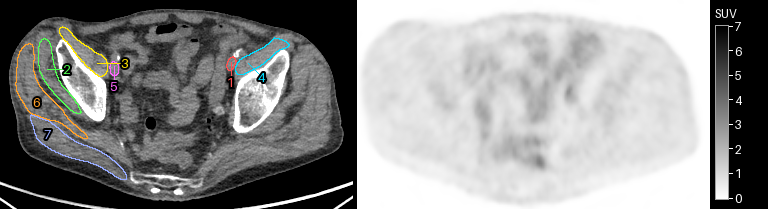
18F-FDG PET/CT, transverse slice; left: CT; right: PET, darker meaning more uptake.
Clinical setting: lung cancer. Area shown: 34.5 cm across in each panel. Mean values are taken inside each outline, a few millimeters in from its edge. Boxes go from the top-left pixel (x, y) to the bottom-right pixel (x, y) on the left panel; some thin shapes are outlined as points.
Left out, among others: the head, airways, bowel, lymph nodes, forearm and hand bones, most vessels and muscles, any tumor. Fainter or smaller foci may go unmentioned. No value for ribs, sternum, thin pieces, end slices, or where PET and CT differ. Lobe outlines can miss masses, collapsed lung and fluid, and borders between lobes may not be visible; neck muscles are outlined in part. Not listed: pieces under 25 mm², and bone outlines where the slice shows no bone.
The slice passes through the pelvis.
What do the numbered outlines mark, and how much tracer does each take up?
1: left external iliac vein
2: right gluteus minimus, SUVmean 0.7
3: right iliopsoas, SUVmean 0.8
4: left iliopsoas, SUVmean 0.8
5: right iliac vein
6: right gluteus medius, SUVmean 0.8
7: right gluteus maximus, SUVmean 0.8
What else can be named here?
Left external iliac artery: (233, 49) to (245, 58)
Right external iliac artery: (111, 52) to (118, 61)
Left gluteus maximus: outline (319, 125) (324, 125) (327, 130) (326, 140) (319, 147) (248, 167) (223, 181) (213, 181) (216, 170) (234, 157) (261, 145) (290, 141); SUVmean 0.8
Left gluteus medius: (268, 60) to (326, 140); SUVmean 0.8
Left gluteus minimus: outline (297, 55) (305, 61) (302, 92) (276, 125) (260, 130) (289, 87); SUVmean 0.8
Left ilium and acetabulum: (233, 50) to (289, 132); SUVmean 1.2
Right ilium: (56, 40) to (106, 121); SUVmean 1.1
Sacrum: (130, 173) to (201, 193); SUVmean 0.7